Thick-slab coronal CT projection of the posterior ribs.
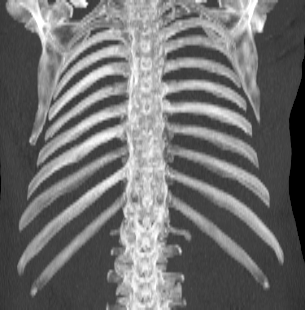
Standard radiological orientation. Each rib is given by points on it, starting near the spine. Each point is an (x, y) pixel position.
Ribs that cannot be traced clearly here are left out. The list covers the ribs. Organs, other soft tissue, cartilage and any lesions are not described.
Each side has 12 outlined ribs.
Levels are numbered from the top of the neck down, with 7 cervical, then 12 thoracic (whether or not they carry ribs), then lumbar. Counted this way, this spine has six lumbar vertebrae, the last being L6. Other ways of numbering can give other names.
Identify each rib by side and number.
Right 1st rib: (112, 2)
Right 4th rib: (115, 33) (95, 39)
Right 5th rib: (116, 50) (95, 56) (75, 69)
Right 6th rib: (116, 68) (95, 75) (74, 90)
Right 7th rib: (116, 88) (95, 97) (74, 111)
Right 8th rib: (116, 110) (95, 118) (75, 132)
Right 9th rib: (117, 132) (96, 140) (75, 153)
Right 10th rib: (117, 153) (96, 164) (76, 179)
Right 11th rib: (117, 176) (96, 192) (75, 209)
Right 12th rib: (117, 204) (95, 225) (73, 246)
Left 2nd rib: (169, 6)
Left 3rd rib: (171, 15)
Left 4th rib: (173, 28)
Left 5th rib: (174, 44) (195, 39) (216, 47)
Left 6th rib: (175, 63) (195, 61) (216, 67)
Left 7th rib: (174, 86) (195, 84) (216, 89)
Left 8th rib: (174, 107) (195, 107) (216, 112)
Left 9th rib: (175, 127) (196, 130) (217, 138)
Left 10th rib: (175, 149) (196, 156) (217, 166)
Left 11th rib: (176, 175) (196, 184) (217, 196)
Left 12th rib: (175, 202) (196, 217) (216, 234)